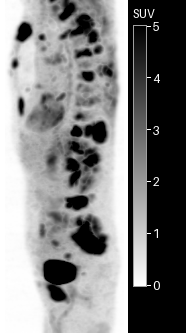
FDG PET maximum intensity projection (MIP), lateral view, front of the body on the left, shoulders to thighs, in inverted gray scale.
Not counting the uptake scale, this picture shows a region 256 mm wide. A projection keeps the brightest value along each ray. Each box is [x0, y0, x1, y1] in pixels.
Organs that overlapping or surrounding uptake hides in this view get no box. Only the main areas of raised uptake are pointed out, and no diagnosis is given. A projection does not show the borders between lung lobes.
Organs that stand out:
Heart: [18, 74, 72, 135]; peak above SUV 5, the top of the scale
Urinary bladder: [42, 259, 79, 302]; peak above SUV 5, the top of the scale
Kidney region: [66, 131, 104, 203]; peak above SUV 5, the top of the scale
There is a focus of increased uptake at the level of the lower chest or upper abdomen (peak above SUV 5, the top of the scale), at [69, 125, 82, 137]. An area of increased uptake lies at the level of the pelvis, covering [70, 220, 98, 254]; peak above SUV 5, the top of the scale. Focal uptake at the level of the abdomen, at [65, 194, 88, 210]: peak above SUV 5, the top of the scale. A focus of increased uptake lies at the level of the lower chest or upper abdomen, at [83, 119, 106, 143]; peak above SUV 5, the top of the scale. Increased uptake at the level of the chest covers [50, 0, 95, 23] (peak above SUV 5, the top of the scale). There is a focus of increased uptake at the level of the lower neck or upper chest (peak above SUV 5, the top of the scale), at [68, 19, 83, 38].
Further areas of uptake project over the abdomen or pelvis at [44, 259, 55, 263]; peak above SUV 5, the top of the scale.